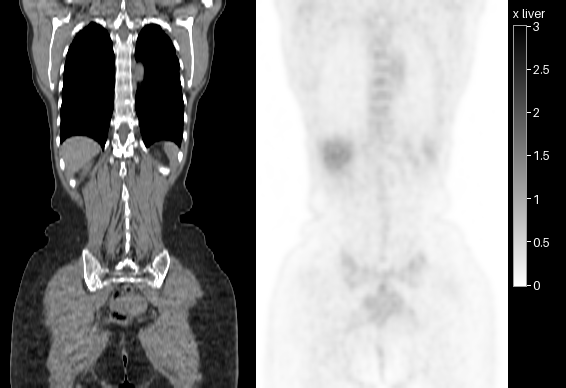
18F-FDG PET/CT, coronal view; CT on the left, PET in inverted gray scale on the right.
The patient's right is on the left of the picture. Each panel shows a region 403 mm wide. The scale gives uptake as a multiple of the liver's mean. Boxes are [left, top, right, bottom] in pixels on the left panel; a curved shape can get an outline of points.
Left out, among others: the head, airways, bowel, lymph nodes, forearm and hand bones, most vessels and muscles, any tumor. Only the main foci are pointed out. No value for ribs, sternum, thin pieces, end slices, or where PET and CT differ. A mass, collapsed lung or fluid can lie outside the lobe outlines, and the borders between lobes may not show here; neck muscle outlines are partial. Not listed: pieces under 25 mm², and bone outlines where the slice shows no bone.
The plane lies in the back part of the trunk.
| Structure | Location | Uptake |
|---|---|---|
| liver | [63, 138, 99, 174] | here 1.0 times the whole liver's mean |
| lower lobe of the left lung | [136, 50, 182, 146] | about 0.2 x liver |
| lower lobe of the right lung | [60, 56, 113, 146] | about 0.2 x liver |
| upper lobe of the left lung | [136, 25, 175, 55] | about 0.2 x liver |
| upper lobe of the right lung | [64, 22, 113, 77] | about 0.2 x liver |
| spleen | [164, 144, 176, 159] | - |
| aorta | [136, 63, 143, 80] | - |
| left paraspinal muscles | [127, 160, 162, 262] and [127, 0, 143, 18] | about 0.3 x liver |
| right paraspinal muscles | [85, 163, 124, 262] and [103, 0, 118, 18] | about 0.3 x liver |
| left gluteus maximus | [141, 260, 195, 387] | about 0.2 x liver |
| right gluteus maximus | [48, 263, 104, 387] | about 0.2 x liver |
| left iliac bone | [152, 250, 169, 287] | about 0.5 x liver |
| right iliac bone | [83, 250, 99, 290] | about 0.5 x liver |
| sacrum | [97, 260, 156, 287] | about 0.5 x liver |
| right clavicle | [66, 0, 70, 2] | - |
| left scapula | outline 191,16 193,65 192,80 189,87 188,81 191,74 190,38 187,28 182,27 181,24 177,24 177,19 185,22 and [201, 0, 211, 8] | - |
| right scapula | outline 67,16 69,16 69,21 65,21 64,24 61,24 60,27 57,27 54,37 52,38 52,46 50,50 50,80 52,84 52,90 48,77 48,69 50,58 50,47 53,33 53,19 66,19 | - |
| vertebrae (parts of 17 levels) | [121, 0, 124, 8] and [118, 13, 127, 18] and [107, 19, 119, 27] and [127, 19, 140, 27] and [116, 34, 132, 49] and [116, 50, 130, 65] and [116, 66, 130, 74] and [116, 75, 131, 87] and [115, 91, 133, 102] and [114, 103, 134, 118] and [114, 119, 132, 130] and [112, 131, 137, 155] and [110, 156, 113, 162] and [135, 156, 137, 162] and [119, 163, 125, 177] and [122, 185, 127, 199] and [125, 200, 129, 215] and [125, 219, 128, 227] and [126, 232, 129, 240] and [125, 244, 128, 252] | about 0.7 x liver |
| right ribs | [95, 19, 105, 27] and [73, 22, 81, 33] and [111, 34, 115, 40] and [63, 47, 67, 55] and [60, 66, 63, 74] and [59, 81, 61, 93] and [58, 97, 60, 109] and [57, 116, 59, 124] and [111, 119, 113, 127] and [56, 135, 58, 146] and [105, 138, 108, 146] and [60, 160, 63, 168] and [70, 178, 74, 187] | - |
| left ribs | [141, 19, 170, 30] and [133, 31, 136, 40] and [174, 41, 178, 49] and [179, 59, 182, 68] and [181, 75, 183, 87] and [183, 94, 186, 102] and [184, 113, 186, 121] and [134, 119, 137, 124] and [183, 131, 186, 140] and [139, 138, 144, 149] and [179, 153, 181, 162] and [160, 169, 168, 174] | - |